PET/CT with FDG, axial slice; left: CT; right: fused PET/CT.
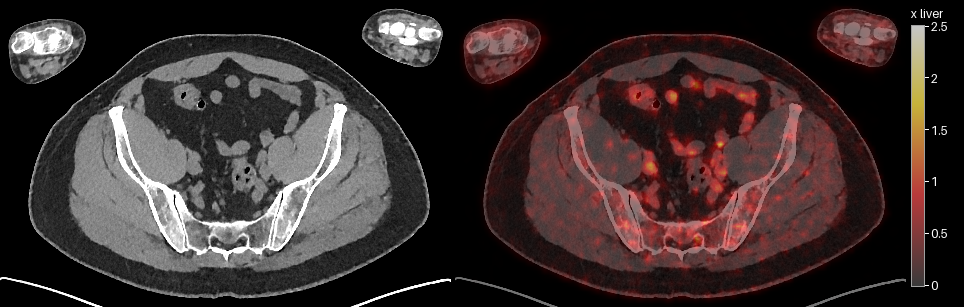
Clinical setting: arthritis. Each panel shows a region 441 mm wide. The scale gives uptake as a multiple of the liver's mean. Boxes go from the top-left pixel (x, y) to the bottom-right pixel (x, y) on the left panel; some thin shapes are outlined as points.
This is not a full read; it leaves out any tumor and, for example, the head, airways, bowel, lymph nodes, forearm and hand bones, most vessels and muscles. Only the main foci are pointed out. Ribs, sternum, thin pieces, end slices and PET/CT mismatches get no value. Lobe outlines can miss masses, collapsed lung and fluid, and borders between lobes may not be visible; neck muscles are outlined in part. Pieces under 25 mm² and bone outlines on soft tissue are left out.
The slice passes through the pelvis.
On this slice:
Left iliac artery: (259, 150) to (265, 160)
Right iliac artery: (188, 150) to (199, 160)
Left iliac vein: (260, 164) to (270, 180)
Right iliac vein: (186, 159) to (199, 173)
Left deep back muscles: (234, 253) to (258, 264)
Right deep back muscles: (195, 251) to (222, 266); mean uptake 0.3 times the liver's
Left gluteus maximus: outline (377, 202) (384, 207) (381, 217) (358, 237) (298, 263) (287, 266) (274, 263) (275, 258) (312, 233); mean uptake 0.3 times the liver's
Right gluteus maximus: outline (74, 196) (141, 231) (155, 242) (167, 245) (184, 259) (185, 267) (168, 269) (155, 266) (129, 257) (98, 240) (75, 217) (71, 204); mean uptake 0.2 times the liver's
Left gluteus medius: outline (365, 124) (375, 131) (379, 141) (384, 186) (375, 195) (335, 217) (315, 226) (303, 226) (312, 208) (359, 164) (360, 131); mean uptake 0.3 times the liver's
Right gluteus medius: outline (89, 124) (96, 125) (99, 131) (102, 164) (117, 184) (147, 208) (153, 219) (148, 226) (98, 206) (75, 190) (78, 138); mean uptake 0.2 times the liver's
Left gluteus minimus: outline (346, 114) (359, 122) (355, 160) (338, 183) (317, 190) (339, 163) (342, 122); mean uptake 0.2 times the liver's
Right gluteus minimus: outline (102, 119) (110, 122) (117, 160) (141, 193) (135, 193) (118, 180) (106, 164) (100, 130); mean uptake 0.3 times the liver's
Left iliopsoas: (266, 105) to (333, 180); mean uptake 0.2 times the liver's
Right iliopsoas: (126, 114) to (184, 181); mean uptake 0.2 times the liver's
Left ilium: outline (336, 103) (346, 106) (341, 120) (340, 159) (312, 190) (308, 205) (289, 240) (282, 248) (273, 251) (270, 247) (281, 193) (289, 184) (306, 178) (321, 159); mean uptake 0.5 times the liver's
Right ilium: outline (114, 106) (122, 107) (120, 116) (134, 157) (155, 181) (171, 190) (172, 203) (183, 232) (182, 251) (172, 248) (161, 234) (146, 193) (121, 166) (114, 124) (109, 116) (109, 109); mean uptake 0.5 times the liver's
Sacrum: (175, 195) to (280, 260); mean uptake 0.5 times the liver's